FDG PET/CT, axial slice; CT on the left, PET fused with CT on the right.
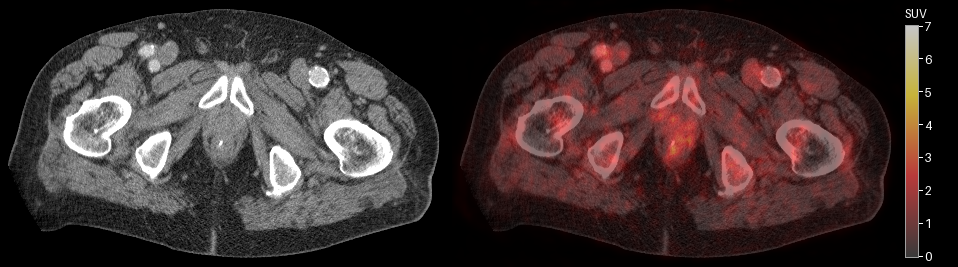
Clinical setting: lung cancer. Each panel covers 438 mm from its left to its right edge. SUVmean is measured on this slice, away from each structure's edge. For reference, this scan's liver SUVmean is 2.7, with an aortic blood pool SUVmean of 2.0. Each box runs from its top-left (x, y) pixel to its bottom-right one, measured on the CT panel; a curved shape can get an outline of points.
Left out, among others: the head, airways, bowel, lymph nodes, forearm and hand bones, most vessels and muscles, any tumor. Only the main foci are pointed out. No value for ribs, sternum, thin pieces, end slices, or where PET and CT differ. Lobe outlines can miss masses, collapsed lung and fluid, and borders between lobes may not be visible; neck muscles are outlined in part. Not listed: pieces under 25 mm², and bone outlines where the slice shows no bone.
The slice passes through the pelvis.
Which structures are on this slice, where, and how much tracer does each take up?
The left femoral artery is at (309, 67) to (328, 86), mean SUV 1.4, below the liver. The right femoral artery is at (143, 47) to (153, 54). Left femoral vein: (295, 70) to (302, 80). Right femoral vein: (160, 45) to (174, 60). Left gluteus maximus, (240, 176) to (401, 229), mean SUV 0.7. The right gluteus maximus is at (45, 155) to (187, 212), mean SUV 0.8. The left iliopsoas muscle is at (323, 90) to (350, 117), mean SUV 0.9. Right iliopsoas muscle, (109, 64) to (139, 92), mean SUV 0.8. Left ischium (269, 145) to (301, 197): mean SUV 1.8. The left pubis is at (231, 76) to (253, 117), mean SUV 1.8. Right ischium, (135, 131) to (171, 178), mean SUV 1.5. Right pubis, (198, 76) to (227, 109), mean SUV 1.9. Left femur, (324, 119) to (391, 176), mean SUV 0.9. The right femur is at (63, 95) to (131, 156), mean SUV 1.0.